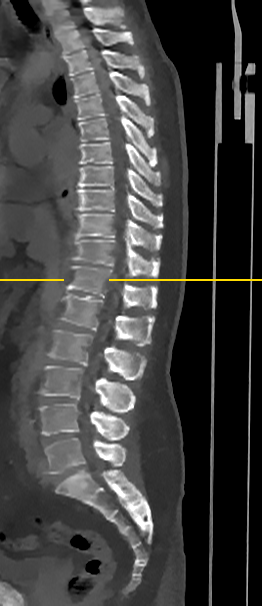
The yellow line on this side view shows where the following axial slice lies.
Level: T12.
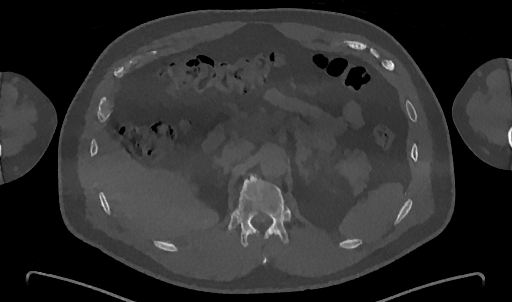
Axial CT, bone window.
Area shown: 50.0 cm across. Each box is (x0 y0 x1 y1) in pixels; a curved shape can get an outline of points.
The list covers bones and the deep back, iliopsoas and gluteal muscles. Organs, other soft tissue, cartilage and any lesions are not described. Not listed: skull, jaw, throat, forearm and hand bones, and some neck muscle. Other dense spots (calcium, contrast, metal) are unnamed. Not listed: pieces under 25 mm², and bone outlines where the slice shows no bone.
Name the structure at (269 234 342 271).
Left deep back muscles.
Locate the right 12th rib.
At (227 214 238 230).
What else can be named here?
Left 11th rib: (340 240 360 248)
Right 9th rib: (91 140 97 156)
Right 8th rib: (97 102 110 122)
Left 10th rib: (394 200 411 225)
Right deep back muscles: (175 235 257 276)
T12 vertebra: (238 174 287 247)
Right 10th rib: (100 192 110 214)
Left 9th rib: (411 143 417 160)
Left humerus: (508 128 511 147)
Left 12th rib: (286 209 290 221)
Right 11th rib: (154 241 176 251)
Left 8th rib: (406 101 416 122)